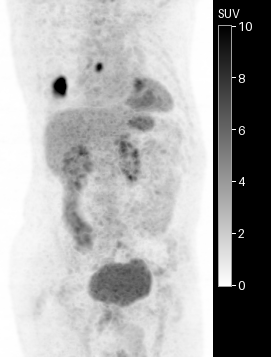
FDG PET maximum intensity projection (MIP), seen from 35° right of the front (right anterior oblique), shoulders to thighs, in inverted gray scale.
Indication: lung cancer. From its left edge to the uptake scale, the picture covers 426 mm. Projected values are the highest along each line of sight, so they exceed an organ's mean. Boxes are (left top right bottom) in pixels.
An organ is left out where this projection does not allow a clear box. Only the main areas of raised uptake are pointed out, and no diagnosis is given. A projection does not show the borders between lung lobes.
Heart (94 68 176 119): peak SUV 7.6 in this picture. Liver (43 106 153 180): projected value about SUV 3.5. Left kidney (113 134 144 191): peak SUV 8.2 in this picture. Right kidney, (55 138 96 201), peak SUV 7.7 in this picture. Urinary bladder, (86 259 153 311), peak SUV 7.3 in this picture.
A focus of increased uptake lies in the chest, right of the midline, at (50 74 68 98); peak above SUV 10, the top of the scale. Focal uptake in the chest, near the midline, at (94 61 104 74): peak above SUV 10, the top of the scale.
Further increased uptake at (64 211 92 246), (66 200 77 210), (104 311 112 321) and (68 185 75 193) (highest among them: peak SUV 6.4 in this picture) lies outside the named organs, though on this projection it may overlap them. There is also increased uptake at (81 158 93 173) on this projection (peak SUV 5.7 in this picture).